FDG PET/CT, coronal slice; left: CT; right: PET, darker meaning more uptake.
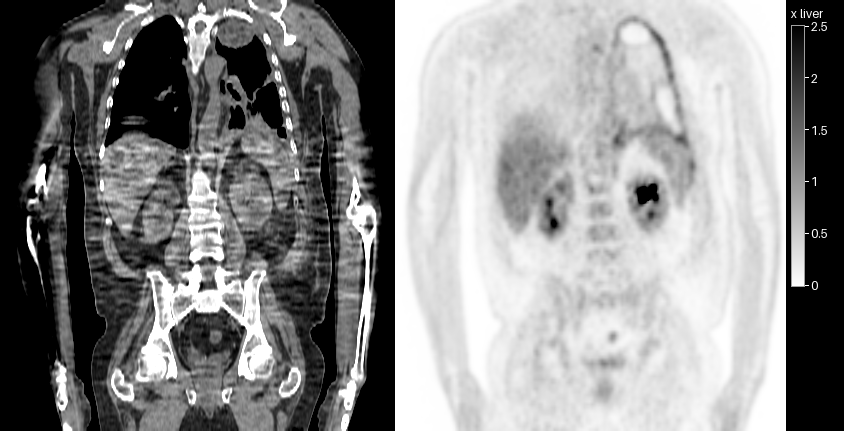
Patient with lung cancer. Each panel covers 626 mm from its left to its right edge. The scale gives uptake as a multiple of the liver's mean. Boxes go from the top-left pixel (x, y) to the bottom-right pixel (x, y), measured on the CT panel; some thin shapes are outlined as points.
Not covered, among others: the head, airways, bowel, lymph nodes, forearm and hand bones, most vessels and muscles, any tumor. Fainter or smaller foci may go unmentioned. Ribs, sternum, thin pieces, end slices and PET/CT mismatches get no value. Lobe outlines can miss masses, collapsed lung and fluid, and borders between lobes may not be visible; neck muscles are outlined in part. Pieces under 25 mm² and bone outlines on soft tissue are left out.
The plane lies in the back part of the trunk.
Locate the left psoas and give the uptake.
At (219, 203) to (244, 261); mean uptake 0.3 times the liver's.
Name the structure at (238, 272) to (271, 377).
Left ilium and acetabulum, mean uptake 0.5 times the liver's.
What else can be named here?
Right gluteus minimus: outline (147, 319) (151, 319) (152, 322) (150, 333) (146, 337) (144, 346) (138, 350) (131, 364) (127, 364) (125, 368) (127, 359) (133, 352)
Right adrenal gland: (172, 156) to (179, 161)
Right scapula: outline (128, 3) (134, 3) (135, 6) (150, 6) (150, 8) (147, 11) (143, 11) (142, 15) (135, 15) (134, 18) (130, 18) (129, 21) (122, 24) (115, 37) (112, 49) (106, 52) (104, 41) (109, 41) (110, 37) (116, 33) (121, 22) (124, 21); mean uptake 0.4 times the liver's
Left kidney: (228, 175) to (271, 230); mean uptake 1.8 times the liver's
Sacrum: (171, 281) to (245, 321); mean uptake 0.6 times the liver's
Right ribs: (141, 16) to (151, 24) and (176, 19) to (183, 27) and (125, 37) to (131, 49) and (185, 37) to (187, 40) and (119, 59) to (123, 68) and (113, 78) to (117, 86) and (107, 97) to (111, 108) and (105, 119) to (109, 127) and (99, 144) to (103, 158) and (100, 181) to (103, 190) and (106, 219) to (109, 224)
Right inferior pubic (ischiopubic) ramus: (186, 390) to (195, 402)
Right middle lobe: (121, 87) to (123, 90)
Right kidney: (143, 181) to (179, 243); mean uptake 1.4 times the liver's
Left gluteus maximus: outline (285, 315) (288, 315) (288, 318) (292, 322) (298, 340) (300, 353) (299, 361) (297, 350) (287, 330) and (278, 412) to (287, 427)
Liver: (104, 134) to (175, 236); mean uptake on this slice 1.1 times the whole liver's mean
Aorta: (198, 53) to (224, 168); mean uptake 0.8 times the liver's
Left scapula: outline (249, 0) (252, 3) (258, 3) (259, 6) (271, 6) (272, 3) (280, 3) (281, 0) (285, 0) (286, 8) (283, 12) (283, 21) (286, 30) (293, 34) (294, 37) (290, 46) (286, 46) (284, 43) (284, 34) (279, 22) (272, 15) (265, 15) (264, 11) (252, 8); mean uptake 0.3 times the liver's
Left upper lobe: (216, 37) to (277, 99); mean uptake 0.4 times the liver's
Left deep back muscles: (205, 0) to (226, 15); mean uptake 0.4 times the liver's
Right upper lobe: (119, 16) to (186, 86); mean uptake 0.4 times the liver's
Vertebrae (parts of 11 levels): (198, 3) to (205, 15) and (189, 9) to (225, 24) and (188, 22) to (211, 43) and (189, 41) to (206, 58) and (191, 56) to (201, 71) and (194, 169) to (203, 177) and (189, 181) to (214, 199) and (189, 200) to (217, 221) and (190, 225) to (221, 246) and (190, 247) to (222, 261) and (181, 265) to (200, 280) and (216, 269) to (238, 280); mean uptake 0.8 times the liver's
Left inferior pubic (ischiopubic) ramus: (222, 387) to (231, 402)
Left gluteus minimus: outline (264, 325) (268, 325) (274, 339) (277, 340) (278, 346) (284, 356) (282, 361) (270, 346)
Left ribs: (227, 9) to (251, 21) and (212, 28) to (216, 33) and (264, 34) to (269, 43) and (272, 53) to (277, 65) and (275, 72) to (280, 80) and (280, 87) to (285, 96) and (282, 103) to (288, 111) and (287, 119) to (291, 130) and (291, 141) to (296, 152) and (295, 169) to (298, 180) and (294, 197) to (298, 205)
Left humerus: (347, 178) to (362, 221); mean uptake 0.3 times the liver's
Left lower lobe: (246, 94) to (285, 136) and (228, 106) to (245, 127) and outline (228, 66) (230, 69) (233, 69) (234, 72) (239, 72) (245, 90) (252, 91) (252, 99) (248, 99) (240, 78) (237, 74) (234, 74) (233, 71) (228, 71) and (232, 91) to (240, 99) and (228, 84) to (231, 90); mean uptake 0.3 times the liver's
Spleen: (241, 131) to (292, 208); mean uptake 0.8 times the liver's
Left gluteus medius: outline (264, 281) (270, 281) (273, 284) (282, 321) (285, 322) (286, 330) (298, 356) (297, 364) (292, 364) (287, 358) (287, 353) (280, 337) (275, 333) (264, 314) (261, 289) (261, 284); mean uptake 0.3 times the liver's
Right gluteus maximus: (119, 322) to (128, 339) and (127, 422) to (132, 430)
Right femur: (135, 353) to (166, 380) and (111, 369) to (133, 402); mean uptake 0.3 times the liver's
Right lower lobe: (105, 72) to (191, 146); mean uptake 0.5 times the liver's
Right gluteus medius: outline (144, 281) (150, 281) (150, 311) (133, 337) (123, 364) (120, 365) (120, 368) (115, 368) (118, 344) (123, 334) (132, 324) (137, 311) (136, 306) (141, 284); mean uptake 0.3 times the liver's
Left femur: (249, 353) to (274, 377) and (279, 369) to (300, 396); mean uptake 0.2 times the liver's
Right humerus: (34, 166) to (47, 193)
Right ilium and acetabulum: (142, 272) to (176, 377); mean uptake 0.5 times the liver's
Right deep back muscles: (179, 0) to (196, 18); mean uptake 0.5 times the liver's
Right psoas: (165, 209) to (188, 268); mean uptake 0.3 times the liver's
Increased uptake in or close to the left kidney lies at (240, 184) to (263, 205) and (254, 212) to (257, 214); brightest of these: peak above 2.5 times the liver's mean, the top of the scale. Increased uptake in or close to the right kidney lies at (152, 200) to (156, 205) and (156, 219) to (162, 227); highest among them: peak above 2.5 times the liver's mean, the top of the scale.
Focal uptake in the chest, left of the midline, next to the left upper lobe and a left rib, at (257, 31) to (268, 49): peak uptake 1.7 times the liver's mean. There is a focus of increased uptake in the chest, left of the midline, next to the left upper lobe and a left rib (peak uptake 1.6 times the liver's mean), at (269, 50) to (274, 65).